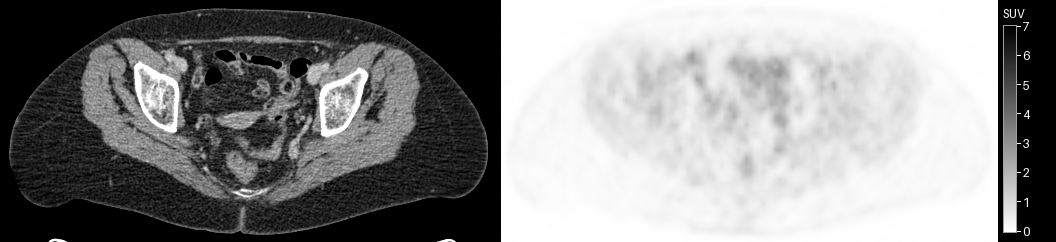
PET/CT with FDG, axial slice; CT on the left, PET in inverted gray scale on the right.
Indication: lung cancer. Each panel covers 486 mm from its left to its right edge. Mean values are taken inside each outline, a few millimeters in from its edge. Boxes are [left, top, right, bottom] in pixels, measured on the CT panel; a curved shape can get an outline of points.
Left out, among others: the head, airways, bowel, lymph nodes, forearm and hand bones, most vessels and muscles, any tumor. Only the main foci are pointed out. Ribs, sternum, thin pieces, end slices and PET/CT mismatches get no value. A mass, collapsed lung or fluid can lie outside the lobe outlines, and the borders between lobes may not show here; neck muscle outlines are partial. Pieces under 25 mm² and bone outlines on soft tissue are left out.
Pelvic level.
Left external iliac artery at [321, 61, 329, 70]. Right external iliac artery: [165, 51, 174, 61]. The left external iliac vein is at [307, 64, 321, 84]. The right external iliac vein is at [175, 57, 186, 72]. Left gluteus maximus, outline 396,128 406,132 398,149 388,158 341,173 300,195 273,195 307,165 341,148 365,141 373,134, mean SUV 0.7. Right gluteus maximus outline 92,116 128,127 181,154 218,185 220,195 207,195 175,180 158,167 116,149 105,141: mean SUV 0.7. Left gluteus medius [347, 64, 415, 141]: mean SUV 0.8. The right gluteus medius is at [82, 61, 123, 124], mean SUV 0.9. Left gluteus minimus, outline 378,64 385,67 378,100 362,123 349,132 350,124 369,93 372,71, mean SUV 0.6. Right gluteus minimus outline 115,59 120,61 124,83 146,121 133,115 116,93 110,78 110,65: mean SUV 0.9. The left iliopsoas muscle is at [324, 45, 372, 81], mean SUV 1.0. The right iliopsoas muscle is at [127, 42, 175, 76], mean SUV 0.9. The left iliac bone and acetabulum are at [319, 68, 366, 136], mean SUV 1.1. The right iliac bone and acetabulum are at [135, 62, 178, 132], mean SUV 1.3. Coccyx or lowest sacrum at [235, 188, 266, 197].